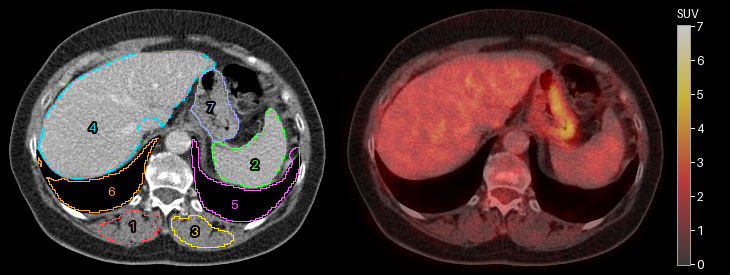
PET/CT with FDG, transverse slice; CT on the left, PET fused with CT on the right.
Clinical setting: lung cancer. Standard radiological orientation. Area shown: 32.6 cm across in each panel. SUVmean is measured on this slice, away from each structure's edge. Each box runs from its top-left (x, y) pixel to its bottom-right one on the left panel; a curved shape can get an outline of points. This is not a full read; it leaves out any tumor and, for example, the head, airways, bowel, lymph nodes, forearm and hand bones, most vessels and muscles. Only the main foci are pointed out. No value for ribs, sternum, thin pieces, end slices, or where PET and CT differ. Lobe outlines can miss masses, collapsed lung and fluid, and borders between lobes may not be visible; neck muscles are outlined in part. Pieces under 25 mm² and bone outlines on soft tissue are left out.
Level of the lung bases and upper abdomen.
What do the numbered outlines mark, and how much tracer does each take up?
1: right deep back muscles, SUVmean 1.0
2: spleen, SUVmean 1.9, below the liver
3: left deep back muscles, SUVmean 0.9
4: liver, SUVmean 2.4
5: left lower lobe, SUVmean 0.3, well below the liver
6: right lower lobe, SUVmean 0.3, well below the liver
7: stomach, SUVmean 2.9; in or next to it: peak SUV 4.4 in this picture
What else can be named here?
Aorta: (165, 130) to (190, 153); SUVmean 1.5, below the liver
Inferior vena cava: (139, 118) to (159, 132)
Vertebra: (143, 165) to (191, 214); SUVmean 1.7
Right ribs: (42, 94) to (48, 106) and (31, 138) to (34, 160) and (131, 196) to (140, 204) and (62, 204) to (85, 218)
Left ribs: (296, 116) to (302, 130) and (297, 164) to (304, 184) and (191, 199) to (201, 210) and (245, 219) to (264, 229)